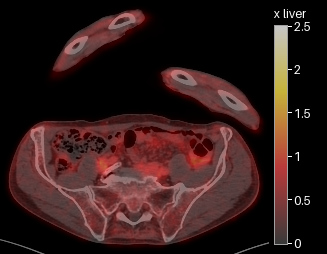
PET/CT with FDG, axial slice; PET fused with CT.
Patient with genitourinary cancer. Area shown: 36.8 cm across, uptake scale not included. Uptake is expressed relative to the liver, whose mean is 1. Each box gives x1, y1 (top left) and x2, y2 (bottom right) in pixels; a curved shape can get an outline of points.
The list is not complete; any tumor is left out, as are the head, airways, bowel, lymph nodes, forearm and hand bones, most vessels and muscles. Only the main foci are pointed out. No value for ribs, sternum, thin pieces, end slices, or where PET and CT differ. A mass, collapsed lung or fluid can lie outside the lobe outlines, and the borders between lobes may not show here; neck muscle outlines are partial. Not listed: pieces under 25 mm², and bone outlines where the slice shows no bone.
Pelvic level.
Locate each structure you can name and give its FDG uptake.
Outlined structures:
Left iliac artery: x1=160 y1=167 x2=168 y2=174
Right iliac artery: x1=100 y1=157 x2=106 y2=164
Left iliac vein: x1=138 y1=164 x2=161 y2=177; mean uptake 0.8 times the liver's
Right iliac vein: x1=99 y1=163 x2=107 y2=171
Left deep back muscles: x1=137 y1=223 x2=157 y2=238; mean uptake 0.4 times the liver's
Right deep back muscles: x1=109 y1=222 x2=129 y2=236; mean uptake 0.4 times the liver's
Left gluteus maximus: outline 227,202 232,202 232,205 221,215 197,229 184,232 184,228 190,222; mean uptake 0.2 times the liver's
Right gluteus maximus: outline 35,200 66,212 84,226 84,231 78,231 45,212 35,204; mean uptake 0.2 times the liver's
Left gluteus medius: outline 238,148 244,151 248,161 247,185 238,193 215,202 199,215 189,218 189,212 195,203 232,173 234,155; mean uptake 0.2 times the liver's
Right gluteus medius: outline 21,158 29,164 42,184 72,202 79,215 75,216 62,207 34,197 23,190 17,179 17,163; mean uptake 0.2 times the liver's
Left gluteus minimus: outline 232,142 235,143 235,151 232,157 231,167 227,175 217,184 225,171 226,153 229,144
Right gluteus minimus: x1=28 y1=142 x2=34 y2=164
Left iliopsoas: x1=167 y1=140 x2=222 y2=185; mean uptake 0.2 times the liver's
Right iliopsoas: x1=45 y1=150 x2=97 y2=186; mean uptake 0.2 times the liver's
Left ilium: outline 222,127 232,131 226,144 224,171 216,182 193,201 183,218 181,227 170,240 165,241 160,221 171,209 181,187 180,183 193,188 202,185 213,175 223,150; mean uptake 0.4 times the liver's
Right ilium: outline 41,126 44,128 43,150 46,171 58,184 67,188 88,187 92,201 107,220 102,240 98,240 91,233 76,203 37,171 35,143 31,137 31,131; mean uptake 0.4 times the liver's
Sacrum: x1=90 y1=175 x2=179 y2=216 and outline 146,212 151,215 150,219 139,221 135,224 120,220 117,217 118,213 122,213 128,220 136,222; mean uptake 0.4 times the liver's